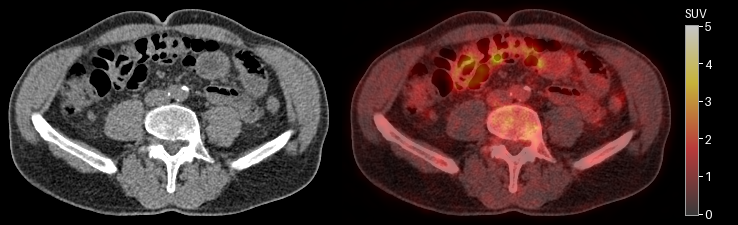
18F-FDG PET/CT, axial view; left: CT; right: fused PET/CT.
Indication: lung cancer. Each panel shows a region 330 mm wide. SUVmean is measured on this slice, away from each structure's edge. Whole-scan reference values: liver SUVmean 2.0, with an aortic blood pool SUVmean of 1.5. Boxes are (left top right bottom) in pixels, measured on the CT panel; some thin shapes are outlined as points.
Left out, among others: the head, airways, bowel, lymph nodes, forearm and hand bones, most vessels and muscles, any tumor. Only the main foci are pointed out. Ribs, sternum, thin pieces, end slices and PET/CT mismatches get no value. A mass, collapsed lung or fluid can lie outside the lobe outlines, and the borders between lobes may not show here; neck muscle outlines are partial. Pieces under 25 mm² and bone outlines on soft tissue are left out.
Level of the iliac crests.
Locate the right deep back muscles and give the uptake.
At (120 157 165 204); SUVmean 0.7.
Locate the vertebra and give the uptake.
At (145 105 213 192); SUVmean 2.0.
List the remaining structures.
Right gluteus medius: outline 51,143 87,162 96,172 78,172 64,164 49,152; SUVmean 0.6
Right ilium: outline 32,113 39,113 64,139 110,159 116,170 103,172 56,142 44,139 35,129; SUVmean 1.2
Left psoas: (206 107 239 144); SUVmean 0.7
Left deep back muscles: (178 164 228 204); SUVmean 0.7
Right psoas: (105 100 142 139); SUVmean 0.7
Inferior vena cava: (146 90 168 104)
Aorta: (174 88 187 99)
Left ilium: outline 288,130 291,133 284,146 250,166 242,169 231,167 235,160 261,148; SUVmean 1.4